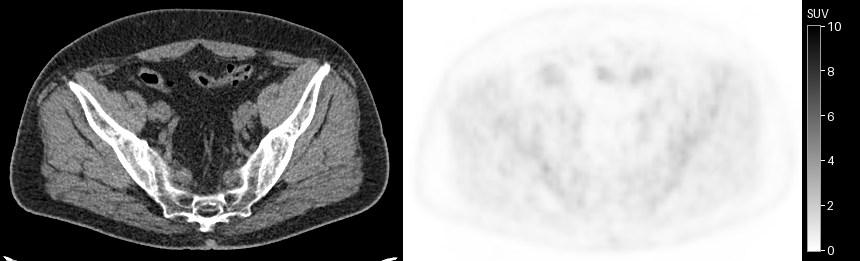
18F-FDG PET/CT, axial view; left: CT; right: PET, darker meaning more uptake.
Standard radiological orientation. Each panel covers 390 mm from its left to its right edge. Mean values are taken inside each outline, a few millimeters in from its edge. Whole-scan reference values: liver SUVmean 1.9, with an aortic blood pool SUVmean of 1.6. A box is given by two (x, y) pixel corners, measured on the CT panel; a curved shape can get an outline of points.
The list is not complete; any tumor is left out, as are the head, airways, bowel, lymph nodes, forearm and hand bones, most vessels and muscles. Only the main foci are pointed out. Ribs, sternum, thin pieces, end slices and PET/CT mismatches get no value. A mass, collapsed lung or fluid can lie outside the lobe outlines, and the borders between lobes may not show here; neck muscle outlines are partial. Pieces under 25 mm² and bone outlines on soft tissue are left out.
Pelvic level.
Left iliac artery at (251, 102)-(256, 115). The right iliac artery is at (148, 105)-(156, 118). Left iliac vein: (239, 103)-(252, 122). Right iliac vein: (157, 102)-(170, 121). The left gluteus maximus is at (251, 168)-(359, 227), mean SUV 0.7. Right gluteus maximus, (45, 168)-(164, 229), mean SUV 0.7. Left gluteus medius (290, 87)-(355, 178): mean SUV 0.9. Right gluteus medius, (42, 99)-(122, 181), mean SUV 0.9. The left gluteus minimus is at outline (325, 77) (335, 79) (339, 89) (330, 99) (321, 126) (299, 149) (297, 139) (313, 118) (320, 83), mean SUV 1.0. Right gluteus minimus outline (62, 91) (75, 97) (82, 115) (108, 143) (115, 158) (103, 155) (80, 132) (63, 106): mean SUV 0.9. Left iliopsoas muscle (256, 62)-(316, 127): mean SUV 0.8. Right iliopsoas muscle (79, 76)-(144, 130): mean SUV 0.8. Left iliac bone outline (326, 63) (329, 69) (320, 81) (311, 121) (295, 139) (288, 163) (276, 183) (265, 195) (260, 195) (258, 184) (266, 157) (263, 139) (289, 117) (313, 76): mean SUV 1.5. The right iliac bone is at outline (69, 81) (87, 90) (106, 115) (142, 142) (142, 157) (150, 165) (153, 194) (144, 191) (126, 171) (111, 145) (94, 131), mean SUV 1.4. Sacrum outline (261, 144) (265, 147) (265, 157) (257, 184) (259, 198) (249, 207) (249, 215) (227, 215) (225, 221) (217, 221) (206, 230) (201, 230) (197, 221) (189, 221) (186, 215) (164, 217) (163, 207) (154, 197) (155, 182) (151, 165) (143, 157) (144, 145) (165, 165) (166, 181) (180, 192) (174, 198) (178, 204) (188, 207) (195, 196) (222, 195) (229, 207) (238, 200) (237, 193) (230, 192) (239, 190) (244, 184) (241, 168): mean SUV 1.0.